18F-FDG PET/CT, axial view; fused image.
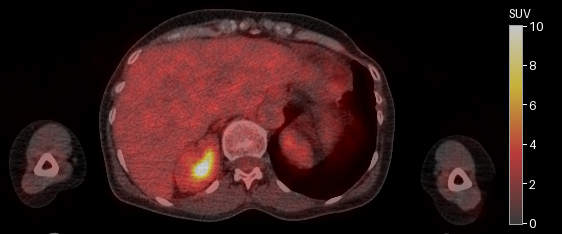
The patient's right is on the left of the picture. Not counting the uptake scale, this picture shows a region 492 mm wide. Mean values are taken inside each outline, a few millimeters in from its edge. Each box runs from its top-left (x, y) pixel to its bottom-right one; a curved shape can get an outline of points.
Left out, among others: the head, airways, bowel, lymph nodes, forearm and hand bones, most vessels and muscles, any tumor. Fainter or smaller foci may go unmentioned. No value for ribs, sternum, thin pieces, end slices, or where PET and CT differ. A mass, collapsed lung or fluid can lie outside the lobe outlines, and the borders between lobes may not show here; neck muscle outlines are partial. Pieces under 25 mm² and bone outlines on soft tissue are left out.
Lower chest and upper abdomen.
Right adrenal: (214, 119) to (224, 128). Left kidney at (282, 132) to (306, 160). Right kidney, (174, 135) to (219, 191), mean SUV 5.3, well above the liver. Liver, (114, 36) to (301, 197), mean SUV 2.5. The lower lobe of the left lung is at outline (353, 90) (372, 93) (375, 98) (375, 146) (366, 169) (349, 188) (332, 197) (313, 197) (285, 185) (274, 169) (270, 145) (285, 164) (300, 172) (323, 165) (359, 129) (356, 112) (342, 101) (345, 93) and (287, 112) to (290, 118), mean SUV 0.5, well below the liver. The upper lobe of the left lung is at (353, 62) to (372, 92). The spleen is at (324, 129) to (330, 140). Stomach with its contents: (294, 78) to (333, 120). Aorta (257, 102) to (284, 128): mean SUV 2.0, below the liver. IVC, (216, 104) to (239, 118), mean SUV 2.4, similar to the liver. Left paraspinal muscles, (253, 181) to (306, 209), mean SUV 1.1. Right paraspinal muscles, (191, 184) to (243, 211), mean SUV 1.1. Left humerus, (448, 168) to (471, 191), mean SUV 1.1. The right humerus is at (35, 153) to (58, 176), mean SUV 1.3. Vertebra (223, 121) to (266, 159) and (233, 169) to (261, 188): mean SUV 2.0. The right ribs are at (128, 50) to (141, 63) and (116, 82) to (124, 91) and (110, 109) to (115, 121) and (117, 150) to (127, 171) and (205, 181) to (218, 192) and (156, 196) to (170, 205). Left ribs: (368, 65) to (378, 78) and (374, 92) to (381, 101) and (377, 112) to (383, 123) and (368, 152) to (376, 169) and (277, 181) to (289, 191) and (327, 196) to (341, 203).
Increased uptake in or close to the right kidney lies at (188, 147) to (215, 184); peak above the display maximum of SUV 10.